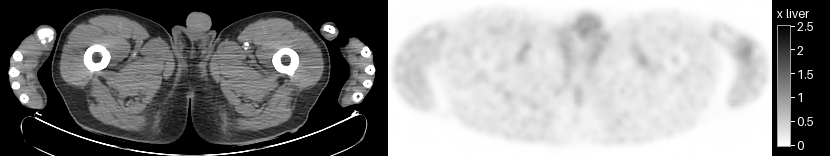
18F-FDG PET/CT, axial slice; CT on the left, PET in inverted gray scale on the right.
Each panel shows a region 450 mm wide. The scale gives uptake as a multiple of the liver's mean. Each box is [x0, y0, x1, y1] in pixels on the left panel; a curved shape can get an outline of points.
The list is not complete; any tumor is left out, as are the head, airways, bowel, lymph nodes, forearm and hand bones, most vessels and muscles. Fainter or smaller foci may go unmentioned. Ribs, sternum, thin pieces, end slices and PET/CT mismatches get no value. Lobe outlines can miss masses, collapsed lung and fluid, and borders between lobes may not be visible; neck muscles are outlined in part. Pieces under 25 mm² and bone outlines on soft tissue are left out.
Level of the upper thighs, below the pelvic bones.
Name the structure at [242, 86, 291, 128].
Left gluteus maximus, mean uptake 0.2 times the liver's.
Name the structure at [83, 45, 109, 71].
Right femur, mean uptake 0.2 times the liver's.
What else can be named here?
Left femur: [273, 48, 298, 74]; mean uptake 0.2 times the liver's
Right gluteus maximus: [91, 86, 142, 128]; mean uptake 0.2 times the liver's